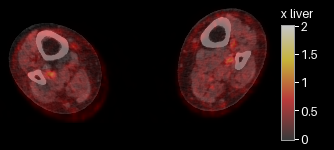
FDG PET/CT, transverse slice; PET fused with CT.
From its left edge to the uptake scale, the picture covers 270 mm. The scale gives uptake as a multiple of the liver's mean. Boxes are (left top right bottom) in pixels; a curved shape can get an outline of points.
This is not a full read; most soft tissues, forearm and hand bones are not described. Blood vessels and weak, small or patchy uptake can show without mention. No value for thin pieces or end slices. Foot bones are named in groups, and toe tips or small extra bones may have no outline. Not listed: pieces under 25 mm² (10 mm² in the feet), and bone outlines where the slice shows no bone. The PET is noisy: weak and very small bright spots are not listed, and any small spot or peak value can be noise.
The slice passes through the lower legs.
On this slice:
- Left fibula: (235 50 250 69)
- Right fibula: (28 70 45 84)
- Left tibia: (200 17 230 48); mean uptake 0.1 times the liver's
- Right tibia: (36 30 68 60); mean uptake 0.2 times the liver's